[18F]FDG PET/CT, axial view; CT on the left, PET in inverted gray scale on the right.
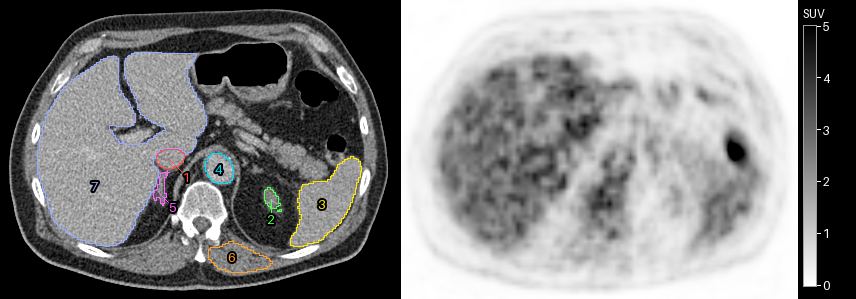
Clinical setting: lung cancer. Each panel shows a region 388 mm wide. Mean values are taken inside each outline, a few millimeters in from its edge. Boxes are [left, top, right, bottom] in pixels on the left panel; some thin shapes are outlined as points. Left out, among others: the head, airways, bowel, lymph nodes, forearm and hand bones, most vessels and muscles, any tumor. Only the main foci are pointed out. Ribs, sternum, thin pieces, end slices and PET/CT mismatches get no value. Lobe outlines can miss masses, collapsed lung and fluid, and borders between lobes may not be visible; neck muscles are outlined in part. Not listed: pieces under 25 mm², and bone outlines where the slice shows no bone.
Abdominal level.
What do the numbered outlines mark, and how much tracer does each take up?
1: IVC, mean SUV 2.0
2: left kidney
3: spleen, mean SUV 2.4
4: aorta, mean SUV 2.4
5: right adrenal
6: left paraspinal muscles, mean SUV 0.8
7: liver, mean SUV 2.8
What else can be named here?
Left adrenal: [251, 164, 261, 172]
Pancreas: [270, 138, 326, 178] and [208, 98, 259, 132]; mean SUV 1.6
Stomach with its contents: [190, 41, 292, 102]; mean SUV 0.6
Portal or splenic vein: [120, 130, 150, 143] and [234, 130, 266, 149]
Right paraspinal muscles: [128, 240, 193, 271]; mean SUV 1.2
Vertebrae (parts of two levels): [177, 183, 226, 235] and [207, 235, 216, 239] and [182, 236, 187, 243] and [196, 250, 204, 262]; mean SUV 3.1
Right ribs: [53, 75, 67, 89] and [33, 124, 39, 142] and [33, 178, 42, 203] and [172, 216, 178, 222] and [77, 243, 110, 255]
Left ribs: [337, 67, 355, 92] and [361, 116, 367, 132] and [361, 169, 369, 194] and [284, 246, 318, 257]
There is increased uptake at [326, 139, 344, 162] (peak above the display maximum of SUV 5).